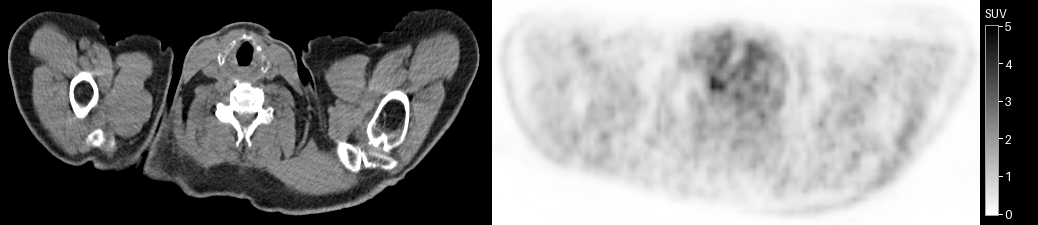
FDG PET/CT, transverse slice; CT on the left, PET in inverted gray scale on the right.
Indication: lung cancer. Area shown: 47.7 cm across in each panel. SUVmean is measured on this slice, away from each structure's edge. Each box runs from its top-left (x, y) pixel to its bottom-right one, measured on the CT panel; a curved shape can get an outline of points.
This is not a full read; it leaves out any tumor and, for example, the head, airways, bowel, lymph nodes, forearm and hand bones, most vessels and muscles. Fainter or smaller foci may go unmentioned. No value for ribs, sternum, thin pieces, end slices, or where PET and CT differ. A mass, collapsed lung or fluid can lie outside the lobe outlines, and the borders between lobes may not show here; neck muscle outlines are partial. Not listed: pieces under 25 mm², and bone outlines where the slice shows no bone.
Middle of the neck.
On this slice:
Left deep back muscles (part): (253, 126) to (274, 157); SUVmean about 1.5
Right deep back muscles (part): (204, 123) to (232, 152); SUVmean about 1.4
Left clavicle: (337, 143) to (361, 170); SUVmean about 1.0
Left humerus: (367, 90) to (408, 153); SUVmean about 0.7
Right humerus: (70, 72) to (97, 118); SUVmean about 0.6
Left scapula: (362, 150) to (395, 168); SUVmean about 0.7
Right scapula: (86, 130) to (104, 145)
Cervical vertebrae (parts of two levels): (232, 83) to (261, 100) and outline (230, 93) (238, 106) (252, 106) (261, 93) (260, 108) (272, 109) (271, 120) (259, 122) (249, 135) (251, 145) (245, 135) (236, 143) (238, 130) (231, 122) (216, 115) (216, 104) (230, 105); SUVmean about 2.0
A focus of increased uptake lies in the middle of the neck, right of the midline, next to the spine, at (218, 76) to (232, 89); peak SUV 4.3 in this picture.